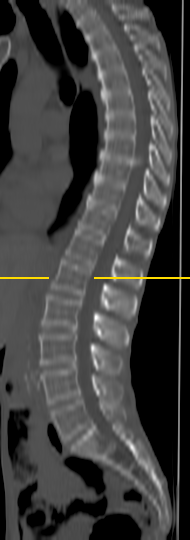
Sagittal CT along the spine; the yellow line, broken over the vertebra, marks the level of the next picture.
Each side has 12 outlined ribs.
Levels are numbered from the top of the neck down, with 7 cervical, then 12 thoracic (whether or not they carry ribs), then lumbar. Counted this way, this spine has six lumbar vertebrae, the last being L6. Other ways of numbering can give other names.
The slice is at L2.
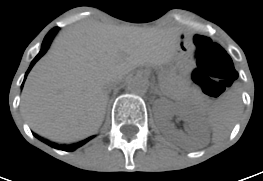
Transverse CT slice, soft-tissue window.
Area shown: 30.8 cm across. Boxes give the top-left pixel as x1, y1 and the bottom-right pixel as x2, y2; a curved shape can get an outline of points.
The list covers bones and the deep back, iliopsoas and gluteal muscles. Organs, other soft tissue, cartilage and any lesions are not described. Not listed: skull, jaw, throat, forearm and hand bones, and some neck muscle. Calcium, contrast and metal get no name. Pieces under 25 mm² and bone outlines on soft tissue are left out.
The part of L1 is at x1=116 y1=139 x2=139 y2=168. L2: x1=108 y1=94 x2=148 y2=150. Left rib 9: x1=240 y1=71 x2=245 y2=80. Left rib 10 at x1=243 y1=93 x2=249 y2=103. The left rib 11 is at x1=231 y1=125 x2=238 y2=138. Left rib 12 at x1=188 y1=152 x2=203 y2=156. The right rib 8 is at x1=28 y1=50 x2=36 y2=58. The right rib 9 is at x1=17 y1=75 x2=22 y2=85. Right rib 10 at x1=14 y1=97 x2=18 y2=107. The right rib 11 is at x1=24 y1=124 x2=31 y2=136. Right rib 12 at x1=55 y1=150 x2=70 y2=156. The left paraspinal muscles are at x1=135 y1=144 x2=181 y2=170. Right paraspinal muscles: x1=75 y1=145 x2=123 y2=169.